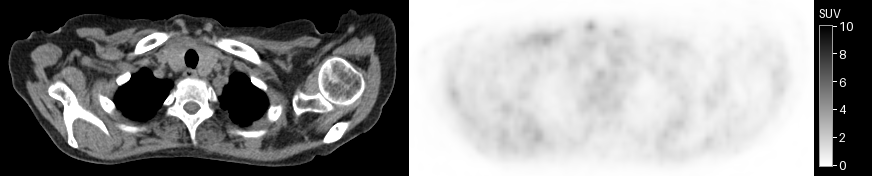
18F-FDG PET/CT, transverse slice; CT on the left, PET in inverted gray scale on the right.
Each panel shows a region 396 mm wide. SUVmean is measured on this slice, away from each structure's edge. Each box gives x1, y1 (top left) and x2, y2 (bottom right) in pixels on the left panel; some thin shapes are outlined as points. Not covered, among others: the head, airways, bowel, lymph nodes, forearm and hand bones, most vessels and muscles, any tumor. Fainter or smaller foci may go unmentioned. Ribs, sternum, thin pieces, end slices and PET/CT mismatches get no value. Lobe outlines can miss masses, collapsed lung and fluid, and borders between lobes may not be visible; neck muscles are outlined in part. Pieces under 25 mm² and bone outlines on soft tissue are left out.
The slice passes through the thoracic inlet.
Outlined structures:
- Left upper lobe: x1=221 y1=74 x2=266 y2=124; SUVmean about 0.5
- Right upper lobe: x1=115 y1=70 x2=171 y2=120; SUVmean about 0.7
- Left thyroid lobe: x1=194 y1=41 x2=216 y2=74; SUVmean about 2.0
- Right thyroid lobe: x1=169 y1=40 x2=193 y2=69; SUVmean about 1.5
- Left deep back muscles: x1=198 y1=122 x2=225 y2=146; SUVmean about 0.8
- Right deep back muscles: x1=155 y1=117 x2=186 y2=143; SUVmean about 1.1
- Left clavicle: x1=216 y1=39 x2=261 y2=65; SUVmean about 1.1
- Right clavicle: x1=134 y1=33 x2=167 y2=54; SUVmean about 1.5
- Left humerus: x1=318 y1=57 x2=364 y2=105; SUVmean about 0.5
- Left scapula: x1=293 y1=92 x2=334 y2=113 and x1=324 y1=123 x2=347 y2=142; SUVmean about 1.1
- Right scapula: outline 57,81 64,83 104,127 75,119 72,134 76,146 68,141 63,104 49,94 50,86; SUVmean about 1.2
- Vertebrae (parts of two levels): x1=177 y1=79 x2=190 y2=88 and x1=167 y1=83 x2=212 y2=138; SUVmean about 1.6
- Right ribs: x1=116 y1=73 x2=129 y2=84 and x1=164 y1=93 x2=174 y2=104 and x1=101 y1=96 x2=114 y2=112 and x1=121 y1=125 x2=137 y2=130
- Left ribs: x1=252 y1=77 x2=266 y2=90 and x1=211 y1=92 x2=215 y2=100 and x1=267 y1=107 x2=280 y2=120 and x1=239 y1=131 x2=263 y2=135